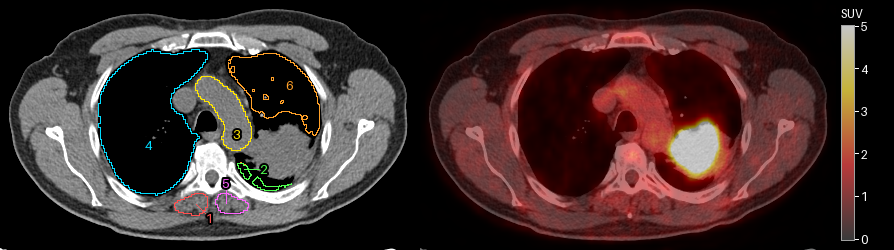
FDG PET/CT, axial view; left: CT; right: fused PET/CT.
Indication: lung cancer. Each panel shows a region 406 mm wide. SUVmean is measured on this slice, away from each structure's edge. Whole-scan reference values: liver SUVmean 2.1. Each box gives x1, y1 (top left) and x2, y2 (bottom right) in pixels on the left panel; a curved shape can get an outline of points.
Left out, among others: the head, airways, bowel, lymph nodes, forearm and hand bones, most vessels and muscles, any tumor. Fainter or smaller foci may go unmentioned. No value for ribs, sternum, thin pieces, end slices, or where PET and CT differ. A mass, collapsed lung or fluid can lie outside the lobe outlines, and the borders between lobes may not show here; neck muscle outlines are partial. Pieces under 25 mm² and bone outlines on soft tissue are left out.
The slice passes through the chest.
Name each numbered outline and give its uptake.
1: right deep back muscles, SUVmean 1.2
2: left lower lobe
3: aorta, SUVmean 1.8, similar to the liver
4: right upper lobe, SUVmean 0.5, well below the liver
5: left deep back muscles, SUVmean 1.1
6: left upper lobe, SUVmean 0.6, well below the liver
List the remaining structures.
Left scapula: outline 362,119 372,121 373,126 360,135 354,156 328,184 327,195 314,198 353,154 358,124
Right scapula: outline 56,126 62,131 69,163 86,180 99,204 92,203 88,186 68,166 61,144 46,133 47,128
Sternum: x1=187 y1=31 x2=239 y2=49
Vertebra: outline 208,143 219,146 225,156 225,176 242,190 240,198 222,187 213,192 192,190 181,196 181,191 198,176 195,151 198,146; SUVmean 1.1
Right ribs: x1=91 y1=69 x2=110 y2=107 and x1=89 y1=125 x2=99 y2=156 and x1=183 y1=163 x2=194 y2=183 and outline 107,177 111,177 126,190 136,194 143,202 150,204 143,207 123,198 112,187
Left ribs: x1=306 y1=66 x2=325 y2=99 and x1=321 y1=123 x2=330 y2=153 and outline 230,163 247,184 265,193 287,191 303,182 305,185 285,201 254,198 229,176
An area of increased uptake lies in the chest, left of the midline, covering x1=248 y1=119 x2=299 y2=177; peak above SUV 5, the top of the scale.